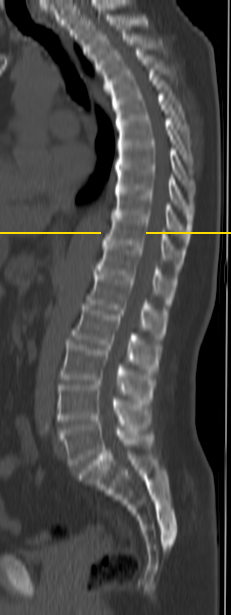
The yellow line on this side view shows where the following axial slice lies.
The slice is at T11.
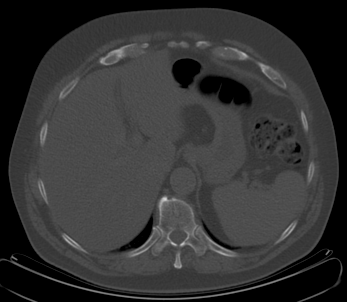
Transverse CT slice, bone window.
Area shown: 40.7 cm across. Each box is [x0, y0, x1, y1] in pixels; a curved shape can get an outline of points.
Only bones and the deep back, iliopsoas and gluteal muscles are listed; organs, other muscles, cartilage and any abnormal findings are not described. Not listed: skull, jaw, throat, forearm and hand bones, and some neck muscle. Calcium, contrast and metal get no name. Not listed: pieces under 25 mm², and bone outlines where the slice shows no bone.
Part of T10: [175, 252, 179, 265]. The T11 vertebra is at [151, 198, 205, 255]. Left 7th rib at [273, 79, 285, 88]. Left 8th rib: [301, 111, 307, 130]. Left 9th rib at [308, 162, 313, 182]. The left 10th rib is at [279, 221, 296, 240]. Left 11th rib at outline 198,227 210,240 234,252 235,256 221,254 210,248 196,234. The right 7th rib is at [59, 78, 77, 99]. Right 8th rib at [40, 123, 46, 145]. Right 9th rib: [38, 179, 47, 203]. Right 10th rib at [62, 233, 86, 252]. The right 11th rib is at outline 154,227 159,233 154,243 135,255 128,257 121,256 142,246 154,232. Left deep back muscles: [182, 251, 232, 272]. Right deep back muscles: [120, 251, 172, 272].